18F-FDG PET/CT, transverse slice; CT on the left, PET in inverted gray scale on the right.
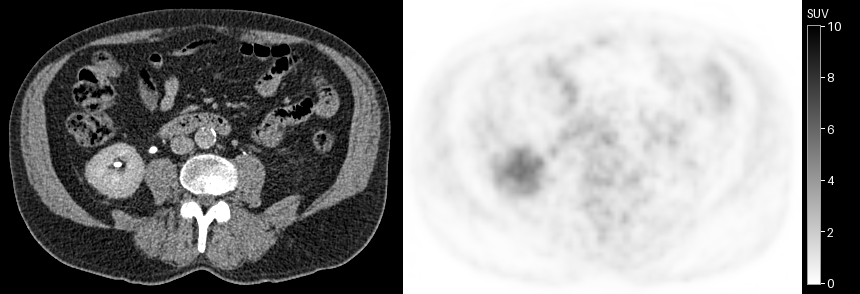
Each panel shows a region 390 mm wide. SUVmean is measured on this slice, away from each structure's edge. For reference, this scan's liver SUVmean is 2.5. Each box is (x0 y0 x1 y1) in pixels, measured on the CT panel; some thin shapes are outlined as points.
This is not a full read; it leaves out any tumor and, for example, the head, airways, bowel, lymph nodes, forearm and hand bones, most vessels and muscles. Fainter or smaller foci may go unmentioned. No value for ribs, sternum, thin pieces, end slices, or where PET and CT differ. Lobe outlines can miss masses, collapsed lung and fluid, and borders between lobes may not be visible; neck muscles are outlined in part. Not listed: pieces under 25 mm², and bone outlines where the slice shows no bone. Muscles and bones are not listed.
Abdomen.
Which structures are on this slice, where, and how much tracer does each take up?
Structures:
- Right kidney: (86 143 143 197); SUVmean 3.5, above the liver
- Aorta: (195 127 216 148); SUVmean 2.7, similar to the liver
- Inferior vena cava: (170 136 192 154); SUVmean 1.7, below the liver
Increased uptake in or close to the right kidney lies at (102 152 138 183); peak SUV 5.4 in this picture.